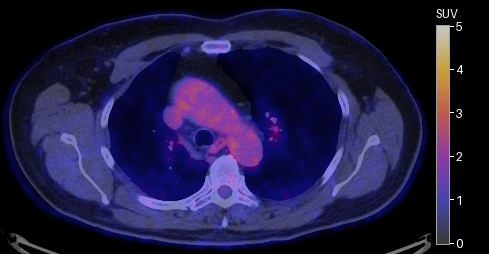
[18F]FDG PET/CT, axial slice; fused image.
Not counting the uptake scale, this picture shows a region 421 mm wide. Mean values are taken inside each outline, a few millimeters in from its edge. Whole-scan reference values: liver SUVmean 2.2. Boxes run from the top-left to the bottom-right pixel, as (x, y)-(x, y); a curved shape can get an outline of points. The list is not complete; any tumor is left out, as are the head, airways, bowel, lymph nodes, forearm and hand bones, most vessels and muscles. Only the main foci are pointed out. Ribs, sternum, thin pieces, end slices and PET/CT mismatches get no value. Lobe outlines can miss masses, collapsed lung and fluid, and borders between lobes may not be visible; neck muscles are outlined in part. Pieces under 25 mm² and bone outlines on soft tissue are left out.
Thoracic level.
Left lower lobe, (244, 155)-(319, 199), SUVmean about 0.7, well below the liver. Left upper lobe, (218, 49)-(340, 176), SUVmean about 0.6, well below the liver. Right upper lobe (109, 53)-(206, 200): SUVmean about 0.7, well below the liver. Aorta, (175, 81)-(262, 165), SUVmean about 2.0, similar to the liver. Left deep back muscles (229, 205)-(262, 225): SUVmean about 0.8. The right deep back muscles are at (186, 204)-(219, 225), SUVmean about 0.7. The left scapula is at outline (373, 135) (378, 138) (378, 142) (365, 150) (358, 169) (333, 194) (335, 186) (348, 178) (354, 171) (368, 139). Right scapula at outline (63, 134) (72, 135) (76, 140) (82, 168) (103, 192) (107, 202) (103, 201) (100, 192) (81, 171) (78, 153) (71, 144) (62, 140) (61, 136). The sternum is at (201, 40)-(230, 53). Vertebrae (parts of two levels) (214, 156)-(233, 165) and outline (234, 161) (239, 174) (237, 191) (256, 206) (252, 208) (239, 202) (223, 206) (212, 201) (191, 209) (197, 200) (211, 192) (213, 166) (225, 167) and (222, 217)-(226, 225): SUVmean about 1.2. Right ribs: (101, 100)-(112, 127) and (102, 149)-(113, 168) and outline (207, 177) (210, 182) (209, 190) (185, 209) (155, 208) (140, 200) (140, 197) (158, 201) (187, 198) (203, 186). Left ribs: (300, 57)-(321, 72) and (338, 94)-(348, 116) and (321, 151)-(340, 184) and (239, 178)-(253, 197).